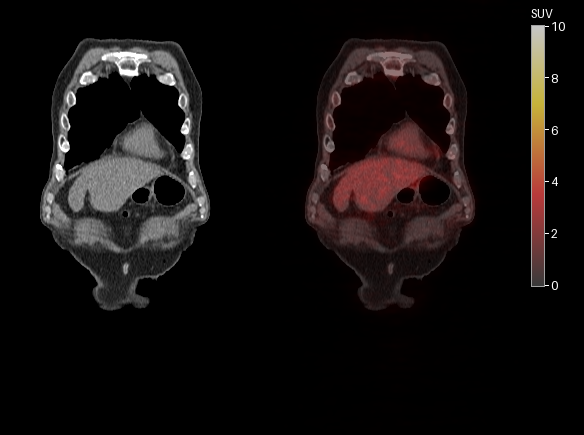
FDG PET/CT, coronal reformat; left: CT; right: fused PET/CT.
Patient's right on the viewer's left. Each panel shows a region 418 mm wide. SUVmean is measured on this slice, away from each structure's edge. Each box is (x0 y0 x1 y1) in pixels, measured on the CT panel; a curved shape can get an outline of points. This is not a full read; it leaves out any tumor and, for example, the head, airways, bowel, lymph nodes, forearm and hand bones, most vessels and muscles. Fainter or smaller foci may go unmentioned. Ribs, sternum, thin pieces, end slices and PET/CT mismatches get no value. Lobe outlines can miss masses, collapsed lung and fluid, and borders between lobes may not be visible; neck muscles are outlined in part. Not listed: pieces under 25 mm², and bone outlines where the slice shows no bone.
The plane lies in the front part of the trunk.
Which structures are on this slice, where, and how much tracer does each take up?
| Structure | Location | Uptake |
|---|---|---|
| liver | (68 157 162 211) | SUVmean 2.0 |
| right middle lobe | (65 118 131 168) | SUVmean 0.3, well below the liver |
| left upper lobe | (130 75 183 151) | SUVmean 0.3, well below the liver |
| right upper lobe | (69 73 138 119) | SUVmean 0.3, well below the liver |
| stomach | (130 174 185 205) | SUVmean 0.4, well below the liver |
| right ventricle | (123 124 164 158) | SUVmean 1.5, below the liver |
| sternum | (116 51 140 76) | - |
| right ribs | (80 73 87 83) and (67 92 74 104) and (61 114 69 128) and (59 135 68 151) and (55 165 61 175) | - |
| left ribs | (169 75 175 85) and (179 96 185 106) and (179 118 189 134) and (184 144 190 156) | - |